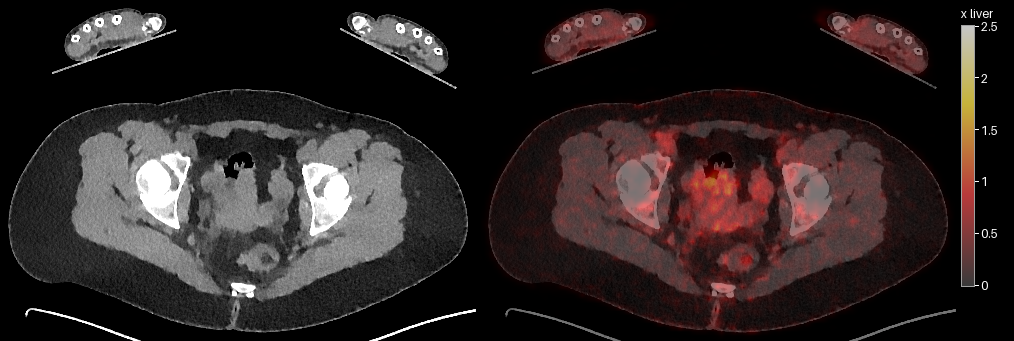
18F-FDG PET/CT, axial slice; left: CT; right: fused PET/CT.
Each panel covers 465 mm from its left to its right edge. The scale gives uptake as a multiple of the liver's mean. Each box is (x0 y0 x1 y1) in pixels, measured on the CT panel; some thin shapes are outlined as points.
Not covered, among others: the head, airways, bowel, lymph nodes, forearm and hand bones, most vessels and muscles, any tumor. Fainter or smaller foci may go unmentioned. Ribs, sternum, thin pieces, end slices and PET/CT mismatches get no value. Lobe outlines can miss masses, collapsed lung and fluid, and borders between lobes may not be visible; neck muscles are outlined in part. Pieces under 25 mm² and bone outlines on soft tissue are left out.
Pelvic level.
[{"structure": "left external iliac or femoral artery", "location": "(306 139 316 150)"}, {"structure": "right external iliac or femoral artery", "location": "(175 131 183 140)"}, {"structure": "left external iliac or femoral vein", "location": "(297 147 308 161)"}, {"structure": "right external iliac or femoral vein", "location": "(180 138 194 152)"}, {"structure": "left gluteus maximus", "location": "outline 400,207 400,235 396,243 379,254 329,270 299,289 285,294 274,292 278,279 298,258 320,245 370,227", "uptake": "mean uptake 0.2 times the liver's"}, {"structure": "right gluteus maximus", "location": "outline 81,199 88,199 120,221 154,231 187,251 210,276 214,289 200,289 153,261 86,235 78,223", "uptake": "mean uptake 0.2 times the liver's"}, {"structure": "left gluteus medius", "location": "(357 158 402 229)", "uptake": "mean uptake 0.2 times the liver's"}, {"structure": "right gluteus medius", "location": "(81 153 125 215)", "uptake": "mean uptake 0.2 times the liver's"}, {"structure": "left gluteus minimus", "location": "(351 158 371 217)", "uptake": "mean uptake 0.2 times the liver's"}, {"structure": "right gluteus minimus", "location": "outline 118,167 122,168 126,181 143,210 127,200 115,184 115,173", "uptake": "mean uptake 0.2 times the liver's"}, {"structure": "left iliopsoas", "location": "(312 134 356 163)", "uptake": "mean uptake 0.3 times the liver's"}, {"structure": "right iliopsoas", "location": "(134 124 177 152)", "uptake": "mean uptake 0.2 times the liver's"}, {"structure": "left ilium and acetabulum", "location": "(301 163 350 235)", "uptake": "mean uptake 0.4 times the liver's"}, {"structure": "right ilium and acetabulum", "location": "(141 152 191 229)", "uptake": "mean uptake 0.4 times the liver's"}, {"structure": "coccyx or lowest sacrum", "location": "(230 282 252 297)"}, {"structure": "left femur", "location": "(322 172 352 203)", "uptake": "mean uptake 0.1 times the liver's"}, {"structure": "right femur", "location": "(133 157 172 197)", "uptake": "mean uptake 0.1 times the liver's"}]